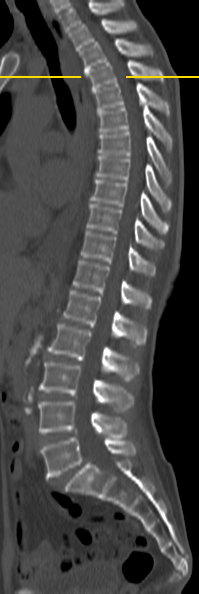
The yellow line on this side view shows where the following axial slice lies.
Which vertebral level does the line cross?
Level: T4.
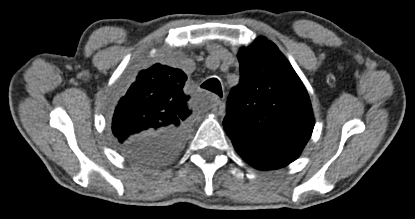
Transverse CT slice, soft-tissue window.
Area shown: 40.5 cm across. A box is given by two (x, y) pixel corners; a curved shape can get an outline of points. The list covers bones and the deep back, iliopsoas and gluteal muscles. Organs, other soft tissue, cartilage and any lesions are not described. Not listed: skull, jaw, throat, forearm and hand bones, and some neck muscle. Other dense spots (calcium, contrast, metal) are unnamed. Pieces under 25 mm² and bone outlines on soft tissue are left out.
T4 vertebra at (192, 114)-(226, 149) and outline (192, 157) (201, 159) (206, 164) (215, 164) (216, 161) (226, 159) (225, 163) (212, 174) (211, 193) (206, 192) (206, 174) (200, 166) (193, 163). Part of T5: (232, 168)-(241, 175) and (216, 156)-(226, 160). Left 1st rib at (238, 26)-(253, 43). The left 2nd rib is at (290, 57)-(312, 93). The left 3rd rib is at (312, 124)-(320, 141). The left 4th rib is at (289, 159)-(306, 172). Left 5th rib at (226, 147)-(242, 165). The right 1st rib is at (166, 27)-(187, 46). Right 2nd rib at (109, 56)-(128, 84). Right 3rd rib at (95, 116)-(103, 132). Right 4th rib at (105, 148)-(123, 167). Right 5th rib at (181, 148)-(191, 161). Sternum at (185, 22)-(238, 43). Left scapula at outline (354, 118) (359, 119) (364, 128) (346, 139) (340, 153) (326, 169) (324, 180) (331, 188) (324, 192) (305, 191) (295, 200) (294, 189) (334, 156) (344, 124). Right scapula at outline (56, 107) (62, 108) (70, 118) (81, 151) (100, 169) (121, 182) (121, 193) (97, 172) (90, 175) (86, 185) (74, 179) (80, 171) (79, 161) (65, 135) (49, 122). Left deep back muscles: (215, 170)-(243, 190). The right deep back muscles are at (173, 168)-(203, 189).